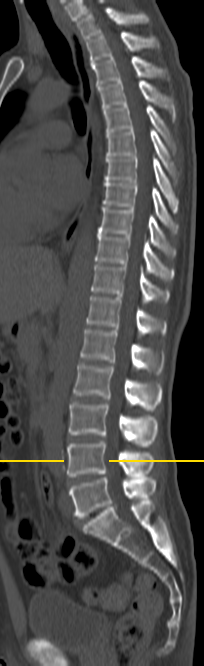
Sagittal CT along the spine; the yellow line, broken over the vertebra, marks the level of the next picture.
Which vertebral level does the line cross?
The line crosses the L4 vertebral body.
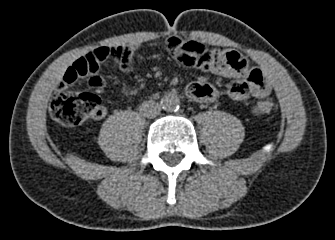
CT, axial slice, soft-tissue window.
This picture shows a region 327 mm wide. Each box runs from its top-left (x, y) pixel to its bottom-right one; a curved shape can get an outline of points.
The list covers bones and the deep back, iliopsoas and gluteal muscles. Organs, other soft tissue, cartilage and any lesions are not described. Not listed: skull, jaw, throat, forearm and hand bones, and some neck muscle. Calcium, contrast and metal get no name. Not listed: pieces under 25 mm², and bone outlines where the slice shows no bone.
| Structure | Location |
|---|---|
| L4 vertebra | (143, 116) to (208, 203) |
| left ilium | (262, 144) to (271, 152) |
| left deep back muscles | (180, 167) to (242, 214) |
| right deep back muscles | (100, 170) to (165, 216) |
| left psoas | (197, 112) to (240, 155) |
| right psoas | (100, 112) to (145, 159) |